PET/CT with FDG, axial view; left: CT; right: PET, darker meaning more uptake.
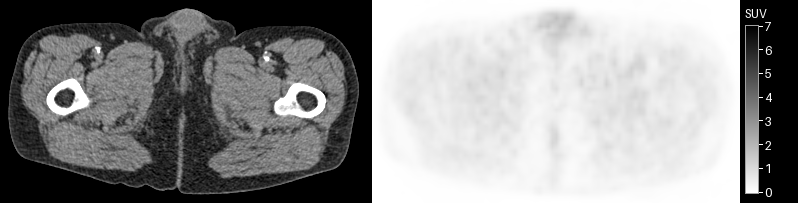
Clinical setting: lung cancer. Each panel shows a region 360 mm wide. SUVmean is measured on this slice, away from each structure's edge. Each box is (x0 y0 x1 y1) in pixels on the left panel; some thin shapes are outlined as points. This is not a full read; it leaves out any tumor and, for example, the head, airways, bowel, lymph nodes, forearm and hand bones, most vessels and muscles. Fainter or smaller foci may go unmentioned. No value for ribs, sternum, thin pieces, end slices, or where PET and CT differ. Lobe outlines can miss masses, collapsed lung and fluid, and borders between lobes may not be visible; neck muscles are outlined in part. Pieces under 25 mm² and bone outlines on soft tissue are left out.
Upper thighs.
Left gluteus maximus, (214 128 321 175), SUVmean 0.5. Right gluteus maximus (45 125 145 167): SUVmean 0.6. Left femur, (275 83 325 117), SUVmean 0.5. Right femur (46 78 90 115): SUVmean 0.6.